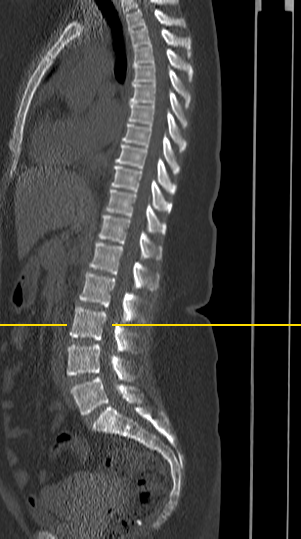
Sagittal CT along the spine; the yellow line, broken over the vertebra, marks the level of the next picture.
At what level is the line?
The line runs through the body of L3.
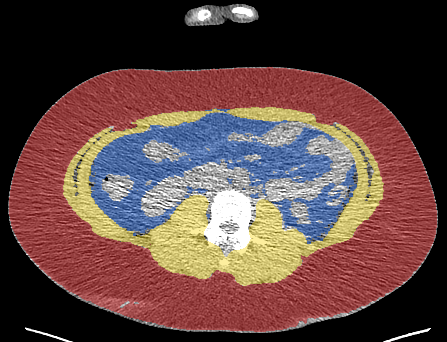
Transverse CT slice, soft-tissue window, with three tissues tinted.
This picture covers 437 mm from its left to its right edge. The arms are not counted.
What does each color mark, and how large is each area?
Red: subcutaneous fat, 477 cm²
Blue: visceral fat, 131 cm²
Yellow: skeletal muscle, 153 cm²